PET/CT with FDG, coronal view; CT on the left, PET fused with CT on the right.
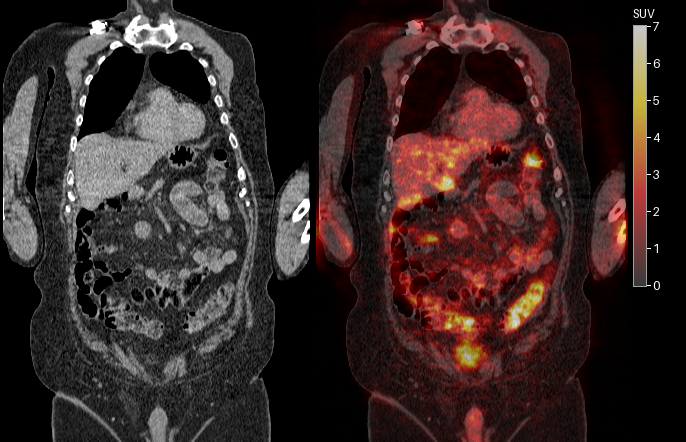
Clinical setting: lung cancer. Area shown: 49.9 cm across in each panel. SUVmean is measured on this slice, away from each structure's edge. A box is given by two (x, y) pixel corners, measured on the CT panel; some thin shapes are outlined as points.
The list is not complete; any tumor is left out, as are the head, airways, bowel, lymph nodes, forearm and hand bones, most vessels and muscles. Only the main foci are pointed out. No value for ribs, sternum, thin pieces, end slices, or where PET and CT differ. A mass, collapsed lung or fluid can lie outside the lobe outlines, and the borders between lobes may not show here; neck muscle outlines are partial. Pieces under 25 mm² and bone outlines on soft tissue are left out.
The plane lies in the front part of the trunk.
Anatomy and uptake:
Liver: (75, 133)-(173, 209); mean SUV 2.3 away from the foci
Middle lobe of the right lung: (79, 92)-(130, 138); mean SUV 0.4, well below the liver
Upper lobe of the left lung: (150, 51)-(208, 102); mean SUV 0.4, well below the liver
Upper lobe of the right lung: (90, 49)-(143, 95); mean SUV 0.4, well below the liver
Pancreas: outline (159, 178) (163, 180) (163, 183) (154, 191) (150, 198) (145, 199) (146, 193) (152, 188)
Stomach with its contents: (167, 144)-(196, 169) and (127, 185)-(142, 198); mean SUV 1.0; within 1 cm of its outline or inside it: peak above the display maximum of SUV 7
Heart muscle: (171, 103)-(204, 139); mean SUV 1.6, below the liver
Left ventricle: (180, 109)-(201, 136); mean SUV 1.7, below the liver
Right ventricle: (135, 88)-(184, 141); mean SUV 1.7, below the liver
Left clavicle: (169, 21)-(172, 23)
Right clavicle: (128, 17)-(138, 29)
Sternum: (131, 24)-(173, 48)
Right ribs: (110, 41)-(121, 50) and (98, 56)-(104, 65) and (86, 75)-(92, 85) and (80, 96)-(85, 106) and (77, 116)-(81, 124) and (71, 137)-(76, 151) and (68, 170)-(73, 183) and (68, 193)-(73, 199)
Left ribs: (181, 43)-(190, 50) and (199, 60)-(206, 66) and (208, 75)-(213, 85) and (214, 96)-(220, 106) and (220, 114)-(227, 124) and (229, 135)-(236, 149) and (237, 169)-(245, 179)
There is a focus of increased uptake in the lower chest or upper abdomen, left of the midline (peak above the display maximum of SUV 7), at (208, 152)-(224, 166). There is a focus of increased uptake in the liver (SUV up to 6.5 here), at (119, 176)-(134, 186). A focus of increased uptake lies in the liver, at (86, 199)-(94, 203); SUV up to 5.0 here. Focal uptake in the liver, at (96, 195)-(103, 201): SUV up to 4.8 here. There is a focus of increased uptake in or next to an elbow, forearm or hand (SUV up to 4.5 here), at (302, 225)-(308, 237).
Further areas of uptake in the abdomen or pelvis: (191, 281)-(226, 327), (140, 339)-(164, 366), (129, 313)-(157, 330), (111, 236)-(120, 241) and (74, 227)-(78, 231); brightest of these: peak above the display maximum of SUV 7.